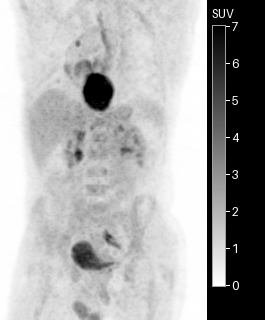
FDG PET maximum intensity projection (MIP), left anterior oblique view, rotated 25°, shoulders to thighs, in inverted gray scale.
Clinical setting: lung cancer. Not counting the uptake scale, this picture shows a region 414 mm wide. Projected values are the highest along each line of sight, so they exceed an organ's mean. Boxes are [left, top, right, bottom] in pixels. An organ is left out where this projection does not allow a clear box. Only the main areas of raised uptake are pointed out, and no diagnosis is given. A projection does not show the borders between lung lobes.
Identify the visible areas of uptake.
The heart is at [54, 58, 115, 114], peak above SUV 7, the top of the scale. Liver, [26, 88, 102, 176], projected value about SUV 2.1. Spleen [110, 97, 164, 131]: projected value about SUV 1.5. The left kidney is at [108, 119, 152, 174], peak SUV 5.0 in this picture. Right kidney [58, 119, 94, 173]: peak SUV 6.3 in this picture. The urinary bladder is at [69, 242, 113, 275], peak SUV 6.4 in this picture.
Focal uptake in the right lung field, in or next to the right upper lobe, at [74, 40, 81, 47]: peak SUV 4.0 in this picture. An area of increased uptake lies in the chest, near the midline, covering [97, 17, 111, 72]; peak SUV 3.8 in this picture.
Further areas of uptake project over the abdomen or pelvis at [104, 230, 113, 243]; peak SUV 5.6 in this picture.